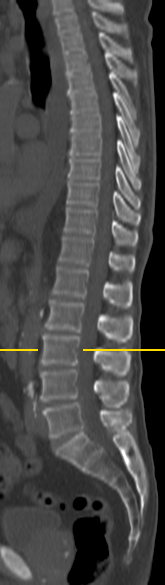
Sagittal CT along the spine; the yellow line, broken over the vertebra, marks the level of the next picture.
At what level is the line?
The slice is at L3.
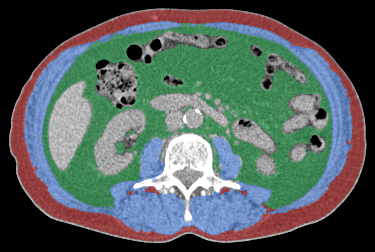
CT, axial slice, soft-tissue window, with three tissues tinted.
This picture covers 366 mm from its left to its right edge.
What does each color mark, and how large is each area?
Green: visceral fat, 216 cm²
Red: subcutaneous fat, 105 cm²
Blue: skeletal muscle, 146 cm²